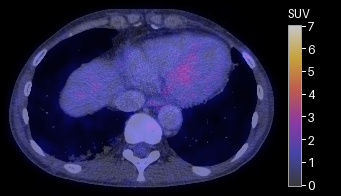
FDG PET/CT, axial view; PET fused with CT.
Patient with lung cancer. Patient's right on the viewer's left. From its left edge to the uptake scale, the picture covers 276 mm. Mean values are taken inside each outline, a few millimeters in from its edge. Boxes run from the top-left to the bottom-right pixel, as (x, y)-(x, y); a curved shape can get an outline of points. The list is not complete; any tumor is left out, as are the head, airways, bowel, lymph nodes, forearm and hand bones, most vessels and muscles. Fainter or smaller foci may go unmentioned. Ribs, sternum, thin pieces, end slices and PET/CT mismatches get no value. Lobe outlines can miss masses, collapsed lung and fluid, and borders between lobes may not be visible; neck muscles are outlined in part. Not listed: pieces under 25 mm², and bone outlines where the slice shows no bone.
Lower chest and upper abdomen.
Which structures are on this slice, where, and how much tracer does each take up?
[{"structure": "liver", "location": "(61, 60)-(120, 114)", "uptake": "mean SUV 1.5"}, {"structure": "lower lobe of the left lung", "location": "(169, 63)-(256, 163)", "uptake": "mean SUV 0.3"}, {"structure": "lower lobe of the right lung", "location": "(27, 34)-(110, 150)", "uptake": "mean SUV 0.4"}, {"structure": "middle lobe of the right lung", "location": "(83, 29)-(116, 37)"}, {"structure": "upper lobe of the left lung", "location": "(232, 49)-(245, 63)"}, {"structure": "heart muscle", "location": "outline (203, 38) (216, 38) (228, 47) (231, 70) (227, 82) (205, 99) (178, 102) (164, 91) (161, 77) (186, 49)", "uptake": "mean SUV 1.8"}, {"structure": "left ventricle", "location": "(175, 44)-(225, 93)", "uptake": "mean SUV 1.5"}, {"structure": "right ventricle", "location": "(129, 32)-(207, 80)", "uptake": "mean SUV 1.2"}, {"structure": "aorta", "location": "(158, 106)-(182, 128)", "uptake": "mean SUV 1.2"}, {"structure": "IVC", "location": "(114, 91)-(143, 111)", "uptake": "mean SUV 1.1"}, {"structure": "left paraspinal muscles", "location": "(146, 161)-(190, 182)", "uptake": "mean SUV 0.6"}, {"structure": "right paraspinal muscles", "location": "(89, 158)-(136, 179)", "uptake": "mean SUV 0.5"}, {"structure": "vertebra", "location": "(124, 114)-(160, 143) and outline (123, 154) (133, 155) (141, 160) (151, 155) (159, 154) (159, 156) (143, 168) (142, 179) (138, 180) (137, 166) (131, 160) (126, 159)"}, {"structure": "right ribs", "location": "(34, 50)-(46, 64) and (24, 82)-(31, 95) and (23, 109)-(28, 122) and (31, 140)-(43, 154) and (65, 164)-(80, 172)"}, {"structure": "left ribs", "location": "(243, 54)-(254, 67) and (256, 85)-(262, 98) and (252, 112)-(256, 125) and (234, 144)-(246, 159) and (193, 168)-(209, 174)"}]